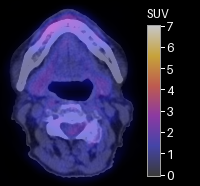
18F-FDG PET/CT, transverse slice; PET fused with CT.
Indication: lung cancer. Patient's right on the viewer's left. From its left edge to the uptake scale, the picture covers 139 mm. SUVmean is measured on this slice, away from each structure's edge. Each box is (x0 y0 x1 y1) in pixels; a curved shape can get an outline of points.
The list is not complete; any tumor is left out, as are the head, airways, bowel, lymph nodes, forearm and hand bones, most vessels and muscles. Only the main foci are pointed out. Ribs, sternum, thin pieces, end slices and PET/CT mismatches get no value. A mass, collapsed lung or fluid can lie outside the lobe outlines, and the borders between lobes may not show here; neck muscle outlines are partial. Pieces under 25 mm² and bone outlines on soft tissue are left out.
Level of the middle cervical spine.
Cervical vertebra, (46 104 99 139), SUVmean 1.4.